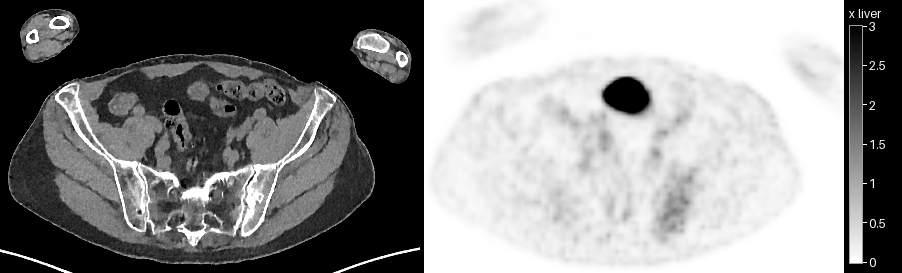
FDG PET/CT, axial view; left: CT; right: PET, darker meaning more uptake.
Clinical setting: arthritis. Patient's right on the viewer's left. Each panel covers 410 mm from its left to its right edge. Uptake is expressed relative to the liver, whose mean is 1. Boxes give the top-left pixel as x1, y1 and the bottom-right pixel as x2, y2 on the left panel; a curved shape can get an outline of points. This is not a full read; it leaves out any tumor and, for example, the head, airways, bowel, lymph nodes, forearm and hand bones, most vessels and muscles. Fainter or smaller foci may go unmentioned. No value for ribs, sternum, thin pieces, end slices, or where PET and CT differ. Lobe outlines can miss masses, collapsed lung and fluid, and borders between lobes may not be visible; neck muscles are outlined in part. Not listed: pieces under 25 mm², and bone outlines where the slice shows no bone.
The slice passes through the pelvis.
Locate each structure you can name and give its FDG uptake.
On this slice:
- Left iliac artery: x1=253 y1=109 x2=264 y2=119
- Right iliac artery: x1=133 y1=106 x2=144 y2=116
- Left iliac vein: x1=235 y1=124 x2=249 y2=139
- Right iliac vein: x1=145 y1=115 x2=161 y2=131
- Left deep back muscles: x1=204 y1=235 x2=224 y2=248
- Right deep back muscles: x1=159 y1=232 x2=187 y2=248; mean uptake 0.3 times the liver's
- Left gluteus maximus: outline 324,183 331,183 331,191 311,213 266,242 244,245 284,207; mean uptake 0.2 times the liver's
- Right gluteus maximus: outline 54,174 64,175 100,198 146,242 114,236 82,216 62,199 53,182; mean uptake 0.3 times the liver's
- Left gluteus medius: outline 339,120 346,121 347,126 346,145 340,160 311,185 280,205 271,205 271,198 288,172 321,153 332,139 333,127; mean uptake 0.2 times the liver's
- Right gluteus medius: outline 48,121 57,126 64,139 82,157 112,180 115,186 112,197 71,176 50,159 45,146 45,124; mean uptake 0.2 times the liver's
- Left gluteus minimus: outline 324,121 329,124 329,129 326,140 317,153 300,165 285,169 288,163 312,145
- Right gluteus minimus: outline 58,107 63,110 81,139 106,165 90,159 65,136 56,111; mean uptake 0.2 times the liver's
- Left iliopsoas: x1=247 y1=101 x2=311 y2=162; mean uptake 0.2 times the liver's
- Right iliopsoas: x1=85 y1=107 x2=152 y2=157; mean uptake 0.2 times the liver's
- Left ilium: outline 318,88 330,91 336,97 334,104 322,117 307,150 279,171 261,224 243,236 242,225 248,210 246,195 254,176 254,165 274,163 291,150 311,118 315,89; mean uptake 0.8 times the liver's
- Right ilium: outline 73,82 78,83 79,105 96,138 114,156 132,160 138,165 136,170 145,194 142,231 126,224 110,163 80,138 67,111 54,98 60,88; mean uptake 0.4 times the liver's
- Sacrum: x1=137 y1=166 x2=253 y2=245; mean uptake 0.4 times the liver's
There is increased uptake at x1=178 y1=77 x2=225 y2=114 (peak over 3 x liver, where the scale ends).